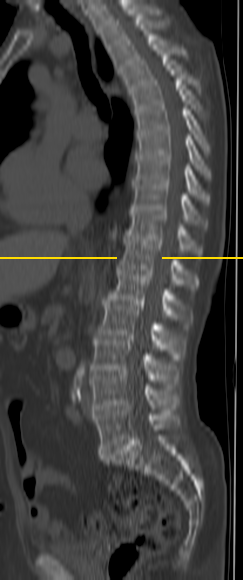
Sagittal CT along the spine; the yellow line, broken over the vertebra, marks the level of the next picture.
The line crosses the T12 vertebral body.
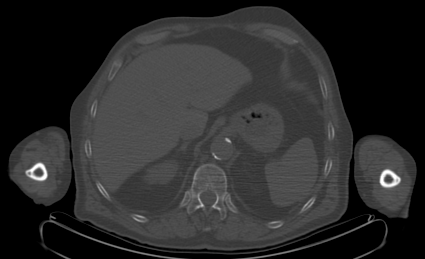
Transverse CT slice, bone window.
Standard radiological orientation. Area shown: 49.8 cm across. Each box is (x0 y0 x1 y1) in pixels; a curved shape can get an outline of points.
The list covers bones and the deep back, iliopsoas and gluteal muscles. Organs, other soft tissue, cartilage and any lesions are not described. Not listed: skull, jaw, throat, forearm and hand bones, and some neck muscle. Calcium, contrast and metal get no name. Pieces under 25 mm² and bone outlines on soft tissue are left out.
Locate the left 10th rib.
At (300 197 314 212).
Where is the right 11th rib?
At (132 215 147 222).
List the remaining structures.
Left 11th rib: (267 221 282 228)
Right humerus: (25 162 47 181)
Left 8th rib: (328 123 333 140)
Right 12th rib: (182 192 190 204)
Right 7th rib: (108 68 117 79)
Right 9th rib: (85 140 90 157)
T12 vertebra: (187 164 226 219)
Left 7th rib: (319 77 327 98)
Left 9th rib: (324 159 331 175)
Left 12th rib: (225 196 236 212)
Left humerus: (379 168 400 188)
Left deep back muscles: (213 216 261 238)
Right 8th rib: (90 101 96 117)
Right deep back muscles: (150 213 201 235)
Right 10th rib: (97 183 109 200)